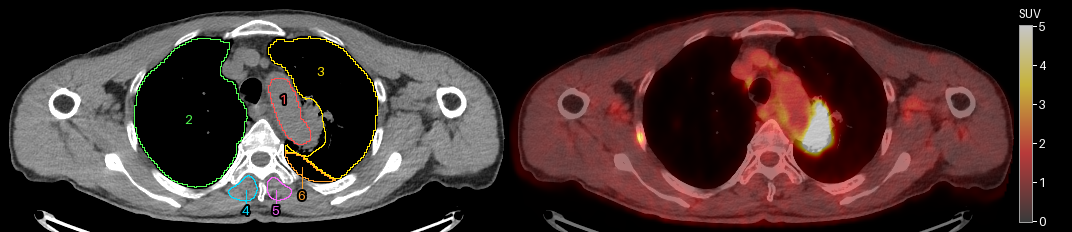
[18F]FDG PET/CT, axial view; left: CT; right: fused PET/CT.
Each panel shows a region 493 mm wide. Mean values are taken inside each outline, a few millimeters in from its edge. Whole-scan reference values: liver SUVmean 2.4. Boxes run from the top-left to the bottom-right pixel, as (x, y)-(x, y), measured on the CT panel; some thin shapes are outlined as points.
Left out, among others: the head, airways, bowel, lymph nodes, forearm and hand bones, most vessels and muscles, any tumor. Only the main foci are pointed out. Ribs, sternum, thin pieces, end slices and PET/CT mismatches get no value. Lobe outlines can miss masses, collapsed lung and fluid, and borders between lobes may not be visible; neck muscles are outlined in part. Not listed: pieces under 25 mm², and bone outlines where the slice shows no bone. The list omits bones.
Chest.
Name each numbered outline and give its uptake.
1: aorta, SUVmean 1.8, below the liver
2: right upper lobe, SUVmean 0.2, well below the liver
3: left upper lobe, SUVmean 0.4, well below the liver
4: right deep back muscles, SUVmean 1.0
5: left deep back muscles, SUVmean 1.1
6: left lower lobe
A focus of increased uptake lies in the chest, left of the midline, next to the left upper lobe and the aorta, at (291, 101)-(323, 154); peak above SUV 5, the top of the scale.